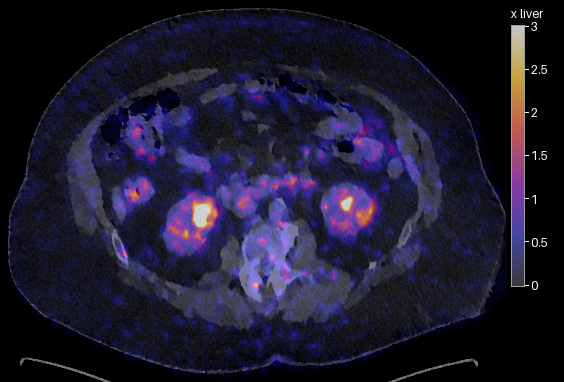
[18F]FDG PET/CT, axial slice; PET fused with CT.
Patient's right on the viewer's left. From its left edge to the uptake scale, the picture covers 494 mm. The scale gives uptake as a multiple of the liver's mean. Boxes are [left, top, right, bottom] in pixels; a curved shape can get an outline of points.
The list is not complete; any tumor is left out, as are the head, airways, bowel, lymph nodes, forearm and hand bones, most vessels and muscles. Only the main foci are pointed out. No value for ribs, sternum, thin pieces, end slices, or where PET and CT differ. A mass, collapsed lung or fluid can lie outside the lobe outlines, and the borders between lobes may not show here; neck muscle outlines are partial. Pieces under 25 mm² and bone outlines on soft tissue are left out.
The slice passes through the abdomen.
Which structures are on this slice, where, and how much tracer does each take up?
On this slice:
- Left kidney: [321, 183, 372, 230]; about 1.3 x liver
- Right kidney: [163, 195, 215, 253]; about 2.0 x liver
- Liver: [112, 188, 123, 217]
- Aorta: [269, 198, 285, 220]; about 0.6 x liver
- IVC: [233, 198, 255, 216]; about 1.0 x liver
- Left paraspinal muscles: [275, 276, 347, 320]; about 0.2 x liver
- Right paraspinal muscles: [191, 287, 261, 325]; about 0.2 x liver
- Left psoas muscle: [292, 227, 314, 266]; about 0.2 x liver
- Right psoas muscle: [222, 239, 237, 272]; about 0.1 x liver
- Vertebrae (parts of two levels): [238, 224, 311, 294] and [250, 281, 258, 299] and [273, 281, 280, 293]; about 0.6 x liver
- Right rib: [112, 230, 127, 263]
- Left ribs: [399, 219, 410, 246] and [369, 262, 374, 268]
Increased uptake in or close to the left kidney lies at [340, 196, 352, 210]; peak above the display maximum of 3 x liver. On PET there is increased uptake at [184, 230, 187, 237] and [192, 202, 215, 227], in or next to the right kidney (brightest of these: peak above the display maximum of 3 x liver).